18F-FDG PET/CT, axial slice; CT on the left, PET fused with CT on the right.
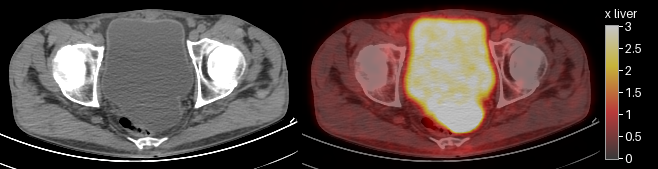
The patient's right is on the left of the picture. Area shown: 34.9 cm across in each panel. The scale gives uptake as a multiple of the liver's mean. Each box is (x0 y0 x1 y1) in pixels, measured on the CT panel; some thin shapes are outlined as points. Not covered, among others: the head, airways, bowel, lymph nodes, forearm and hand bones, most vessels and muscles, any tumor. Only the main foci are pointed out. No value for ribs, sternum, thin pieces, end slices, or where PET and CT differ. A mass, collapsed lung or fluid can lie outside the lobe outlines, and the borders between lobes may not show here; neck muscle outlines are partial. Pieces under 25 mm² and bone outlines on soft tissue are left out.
Pelvic level.
[{"structure": "urinary bladder", "location": "(103 20 192 132)", "uptake": "peak above 3 times the liver's mean, the top of the scale"}, {"structure": "left external iliac or femoral artery", "location": "(197 24 205 32)"}, {"structure": "right external iliac or femoral artery", "location": "(85 28 92 35)"}, {"structure": "left external iliac or femoral vein", "location": "(189 30 198 40)"}, {"structure": "right external iliac or femoral vein", "location": "(92 34 102 44)"}, {"structure": "left gluteus maximus", "location": "outline 277,90 283,95 283,105 276,116 192,141 178,140 184,131 220,114 230,106", "uptake": "mean uptake 0.4 times the liver's"}, {"structure": "right gluteus maximus", "location": "(17 96 126 148)", "uptake": "mean uptake 0.4 times the liver's"}, {"structure": "left gluteus medius", "location": "(259 48 278 93)"}, {"structure": "right gluteus medius", "location": "(11 47 39 100)", "uptake": "mean uptake 0.4 times the liver's"}, {"structure": "left gluteus minimus", "location": "(245 44 261 84)"}, {"structure": "right gluteus minimus", "location": "(34 48 58 93)", "uptake": "mean uptake 0.4 times the liver's"}, {"structure": "left iliopsoas", "location": "(205 19 236 39)", "uptake": "mean uptake 0.4 times the liver's"}, {"structure": "right iliopsoas", "location": "(49 23 88 43)", "uptake": "mean uptake 0.4 times the liver's"}, {"structure": "left hip bone around the acetabulum", "location": "(187 38 236 107)", "uptake": "mean uptake 0.5 times the liver's"}, {"structure": "right ilium and acetabulum", "location": "(54 44 103 106)", "uptake": "mean uptake 0.5 times the liver's"}, {"structure": "sacrum", "location": "(129 137 166 148)"}, {"structure": "left femur", "location": "(208 45 244 82)", "uptake": "mean uptake 0.2 times the liver's"}, {"structure": "right femur", "location": "(59 58 83 80)"}]